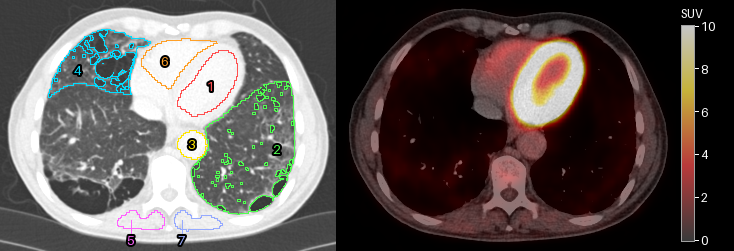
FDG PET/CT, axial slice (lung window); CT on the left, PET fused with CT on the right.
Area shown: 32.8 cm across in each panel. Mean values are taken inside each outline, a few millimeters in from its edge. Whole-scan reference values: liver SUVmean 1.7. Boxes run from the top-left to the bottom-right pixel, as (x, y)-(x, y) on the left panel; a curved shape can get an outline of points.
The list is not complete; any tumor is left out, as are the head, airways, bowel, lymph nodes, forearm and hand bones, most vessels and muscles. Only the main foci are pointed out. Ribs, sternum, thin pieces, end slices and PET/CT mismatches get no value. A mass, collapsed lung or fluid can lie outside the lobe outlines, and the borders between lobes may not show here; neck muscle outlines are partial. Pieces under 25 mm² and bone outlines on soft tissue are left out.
Thoracic level.
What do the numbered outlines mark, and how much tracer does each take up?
1: left ventricle, mean SUV 7.5, well above the liver
2: lower lobe of the left lung, mean SUV 0.6, well below the liver
3: aorta, mean SUV 1.4, below the liver
4: middle lobe of the right lung, mean SUV 0.9, below the liver
5: right paraspinal muscles, mean SUV 0.9
6: right ventricle, mean SUV 2.7, above the liver
7: left paraspinal muscles, mean SUV 0.9
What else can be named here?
Lower lobe of the right lung: (40, 84)-(165, 214) and (72, 185)-(88, 194) and (122, 193)-(137, 203); mean SUV 0.7, below the liver
Upper lobe of the left lung: outline (237, 32) (250, 33) (273, 50) (284, 66) (288, 80) (263, 83) (232, 105) (245, 83) (246, 69) (249, 75) (251, 71) (255, 73) (251, 64) (246, 67) (245, 57) (231, 35)
Heart muscle: outline (218, 43) (231, 44) (242, 53) (244, 85) (224, 114) (210, 122) (197, 122) (191, 117) (216, 109) (234, 88) (238, 76) (234, 53) (228, 49) (212, 52) (193, 79) (180, 90) (176, 105) (172, 100) (172, 86) (198, 53); above the display maximum of SUV 10
Left atrium: (177, 107)-(190, 117)
Right atrium: (131, 66)-(168, 109); mean SUV 1.0, below the liver
IVC: (134, 98)-(162, 119)
Vertebra: (143, 157)-(197, 217); mean SUV 1.7
Right ribs: (51, 44)-(68, 71) and (35, 100)-(42, 119) and (32, 132)-(37, 151) and (38, 173)-(51, 200) and (75, 215)-(100, 223)
Left ribs: (286, 61)-(297, 89) and (295, 113)-(302, 132) and (295, 146)-(304, 166) and (278, 181)-(293, 205) and (229, 217)-(259, 225)